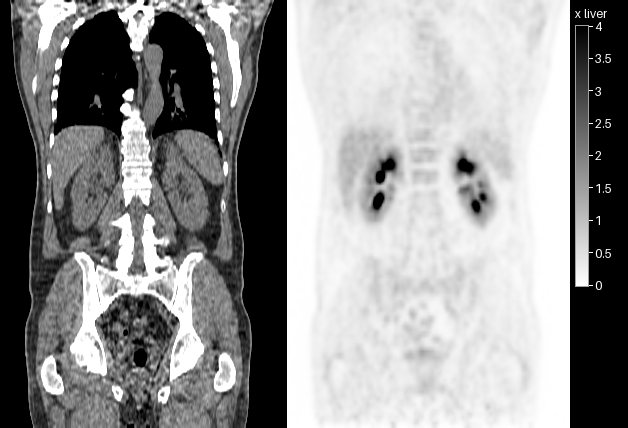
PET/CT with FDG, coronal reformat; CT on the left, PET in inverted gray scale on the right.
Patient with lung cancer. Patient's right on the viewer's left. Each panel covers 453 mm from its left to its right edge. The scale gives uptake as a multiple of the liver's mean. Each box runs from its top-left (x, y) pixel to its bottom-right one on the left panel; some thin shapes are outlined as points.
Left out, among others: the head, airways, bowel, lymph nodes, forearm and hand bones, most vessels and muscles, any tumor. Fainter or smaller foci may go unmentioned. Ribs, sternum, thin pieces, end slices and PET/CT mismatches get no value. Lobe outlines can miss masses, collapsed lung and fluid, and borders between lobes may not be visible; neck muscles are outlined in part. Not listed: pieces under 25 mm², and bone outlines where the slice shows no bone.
The plane lies in the back part of the trunk.
On this slice:
- Left kidney: (163, 159) to (207, 227); about 2.1 x liver
- Right kidney: (70, 147) to (115, 230); about 2.3 x liver
- Liver: (51, 125) to (103, 208); mean uptake on this slice 1.0 times the whole liver's mean
- Lower lobe of the left lung: (153, 56) to (217, 143); about 0.4 x liver
- Lower lobe of the right lung: (54, 50) to (136, 136); about 0.4 x liver
- Upper lobe of the left lung: (150, 12) to (212, 86); about 0.2 x liver
- Upper lobe of the right lung: (60, 12) to (129, 77); about 0.3 x liver
- Spleen: (174, 131) to (223, 183) and (170, 153) to (176, 161); about 0.7 x liver
- Aorta: (143, 44) to (163, 124); about 0.7 x liver
- Left paraspinal muscles: (147, 0) to (155, 2)
- Right paraspinal muscles: (123, 0) to (132, 2)
- Left gluteus maximus: (217, 403) to (230, 427); about 0.2 x liver
- Right gluteus maximus: (51, 409) to (62, 427) and (39, 331) to (44, 346)
- Left gluteus medius: (194, 262) to (234, 352); about 0.3 x liver
- Right gluteus medius: (40, 259) to (79, 358); about 0.3 x liver
- Left gluteus minimus: (200, 328) to (212, 349)
- Right gluteus minimus: outline (77, 312) (79, 312) (80, 316) (77, 333) (73, 337) (66, 355) (62, 355) (63, 347) (71, 331) (75, 327)
- Left psoas muscle: (153, 181) to (173, 233); about 0.2 x liver
- Right psoas muscle: (103, 181) to (120, 224); about 0.4 x liver
- Left iliac bone and acetabulum: (169, 253) to (203, 380); about 0.4 x liver
- Left ischiopubic ramus and ischium: (157, 387) to (169, 402); about 0.5 x liver
- Right iliac bone and acetabulum: (71, 253) to (105, 374); about 0.5 x liver
- Right ischiopubic ramus and ischium: (112, 384) to (121, 399)
- Sacrum: (95, 266) to (178, 308); about 0.7 x liver
- Left clavicle: (202, 0) to (216, 5)
- Left femur: (214, 353) to (235, 393); about 0.2 x liver
- Right femur: (41, 356) to (63, 396) and (73, 347) to (90, 368); about 0.3 x liver
- Right humerus: (40, 0) to (46, 5)
- Left scapula: outline (222, 0) (226, 0) (236, 9) (236, 15) (231, 16) (229, 28) (232, 40) (236, 41) (237, 44) (240, 75) (239, 90) (237, 91) (237, 99) (234, 105) (231, 105) (233, 75) (227, 52) (226, 37) (221, 25) (213, 21) (207, 11) (211, 3) (217, 9); about 0.3 x liver
- Right scapula: (39, 0) to (75, 52) and (33, 78) to (35, 90); about 0.5 x liver
- Vertebrae (parts of 13 levels): (137, 0) to (143, 2) and (156, 3) to (165, 8) and (126, 6) to (153, 11) and (128, 12) to (149, 33) and (130, 34) to (144, 49) and (131, 47) to (137, 49) and (127, 116) to (142, 127) and (124, 131) to (147, 146) and (122, 147) to (150, 165) and (122, 169) to (150, 186) and (124, 191) to (149, 205) and (114, 216) to (130, 236) and (144, 216) to (154, 227) and (119, 228) to (132, 255) and outline (148, 228) (151, 228) (151, 233) (154, 237) (157, 237) (158, 241) (160, 237) (167, 237) (168, 243) (153, 243) (147, 255) (142, 243) (142, 237) (145, 236) and (117, 247) to (132, 265) and (144, 247) to (171, 268) and (101, 256) to (107, 261); about 0.8 x liver
- Right ribs: (120, 12) to (127, 21) and (73, 19) to (83, 30) and (62, 37) to (67, 49) and (56, 59) to (61, 68) and (53, 78) to (58, 86) and (52, 91) to (56, 102) and (52, 109) to (55, 121) and (50, 134) to (53, 146) and (47, 166) to (50, 177) and (48, 200) to (50, 211)
- Left ribs: (149, 19) to (153, 27) and (196, 25) to (204, 33) and (207, 44) to (212, 52) and (211, 62) to (216, 71) and (213, 78) to (218, 86) and (214, 94) to (219, 102) and (216, 109) to (219, 121) and (218, 131) to (221, 143) and (224, 162) to (227, 174) and (221, 200) to (225, 208)
On PET there is increased uptake at (169, 153) to (189, 174), (173, 184) to (201, 215) and (192, 181) to (196, 186), in or next to the left kidney (brightest of these: peak above the display maximum of 4 x liver). Increased uptake in or close to the right kidney lies at (84, 191) to (97, 211) and (87, 153) to (110, 183); highest among them: peak above the display maximum of 4 x liver.